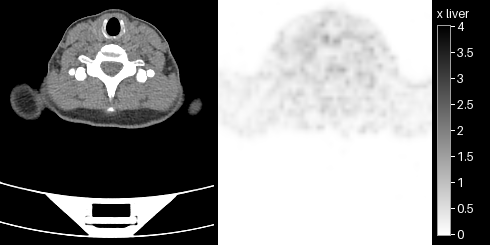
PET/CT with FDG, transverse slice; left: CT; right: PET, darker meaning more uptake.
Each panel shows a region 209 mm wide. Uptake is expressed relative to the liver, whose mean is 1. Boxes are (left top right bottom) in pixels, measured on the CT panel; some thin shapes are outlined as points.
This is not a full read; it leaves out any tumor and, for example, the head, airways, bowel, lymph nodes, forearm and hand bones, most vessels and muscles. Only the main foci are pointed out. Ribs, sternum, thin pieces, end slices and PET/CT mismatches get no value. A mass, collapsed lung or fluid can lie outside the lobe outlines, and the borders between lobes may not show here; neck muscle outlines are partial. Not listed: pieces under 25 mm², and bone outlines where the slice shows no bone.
Lower neck.
The left thyroid lobe is at (125 33 130 40). Right thyroid lobe at (94 29 101 39). Left deep back muscles (part) (116 83 140 106): mean uptake 0.4 times the liver's. Right deep back muscles (part) (79 81 103 105): mean uptake 0.3 times the liver's. Vertebrae (parts of three levels) at (103 44 123 52) and outline 99,52 107,58 118,58 125,53 127,61 142,59 143,65 136,65 134,72 126,75 115,86 114,94 109,95 106,84 97,75 89,74 87,64 78,58 83,55 95,59 and (75 67 85 80) and (136 69 146 82). Left rib at (147 70 153 75).